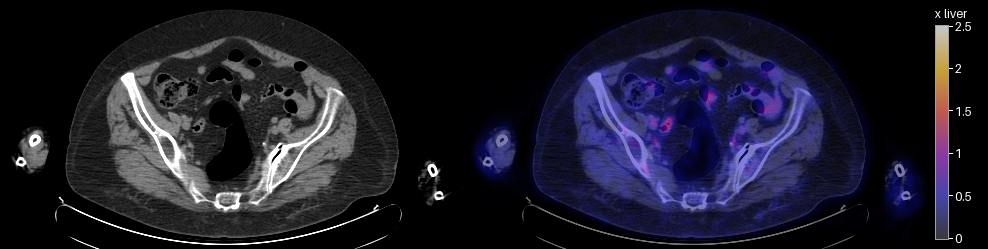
FDG PET/CT, axial slice; left: CT; right: fused PET/CT.
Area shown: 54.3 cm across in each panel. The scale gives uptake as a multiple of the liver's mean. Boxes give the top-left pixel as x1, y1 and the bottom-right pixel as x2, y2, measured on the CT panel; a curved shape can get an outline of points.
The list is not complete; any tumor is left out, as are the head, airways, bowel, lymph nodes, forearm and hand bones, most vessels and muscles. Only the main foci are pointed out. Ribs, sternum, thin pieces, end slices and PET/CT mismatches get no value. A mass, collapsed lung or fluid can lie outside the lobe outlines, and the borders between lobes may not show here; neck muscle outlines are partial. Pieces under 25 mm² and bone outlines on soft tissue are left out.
Pelvis.
[{"structure": "left iliac artery", "location": "x1=271 y1=118 x2=276 y2=122"}, {"structure": "right iliac artery", "location": "x1=181 y1=115 x2=186 y2=120"}, {"structure": "left iliac vein", "location": "x1=271 y1=126 x2=278 y2=133"}, {"structure": "right iliac vein", "location": "x1=182 y1=120 x2=189 y2=129"}, {"structure": "left gluteus maximus", "location": "outline 327,164 334,167 334,173 324,186 277,206 265,205 299,176", "uptake": "mean uptake 0.2 times the liver's"}, {"structure": "right gluteus maximus", "location": "x1=113 y1=150 x2=193 y2=207", "uptake": "mean uptake 0.3 times the liver's"}, {"structure": "left gluteus medius", "location": "outline 345,111 354,120 354,136 349,151 296,171 301,159 337,129", "uptake": "mean uptake 0.3 times the liver's"}, {"structure": "right gluteus medius", "location": "outline 111,97 117,100 129,125 160,157 162,165 152,163 131,146 113,141 108,119 108,101", "uptake": "mean uptake 0.4 times the liver's"}, {"structure": "right gluteus minimus", "location": "outline 121,88 125,90 134,113 151,137 152,143 145,138 126,113 121,102"}, {"structure": "left iliopsoas", "location": "x1=276 y1=115 x2=321 y2=142", "uptake": "mean uptake 0.3 times the liver's"}, {"structure": "right iliopsoas", "location": "outline 143,97 161,115 167,117 174,114 180,118 179,128 174,134 163,130 154,122 144,106", "uptake": "mean uptake 0.3 times the liver's"}, {"structure": "left ilium", "location": "outline 330,88 343,95 328,129 304,149 289,175 269,191 274,160 284,145 300,142 316,130 325,112 327,90", "uptake": "mean uptake 0.5 times the liver's"}, {"structure": "right ilium", "location": "outline 126,73 133,74 135,86 149,117 174,140 181,154 179,165 182,178 167,165 155,139 139,120 128,90 121,80", "uptake": "mean uptake 0.5 times the liver's"}, {"structure": "sacrum", "location": "outline 275,149 276,153 270,161 268,193 256,204 251,203 250,192 258,186 262,178 262,165 and x1=213 y1=192 x2=240 y2=209 and x1=189 y1=183 x2=207 y2=201", "uptake": "mean uptake 0.4 times the liver's"}]